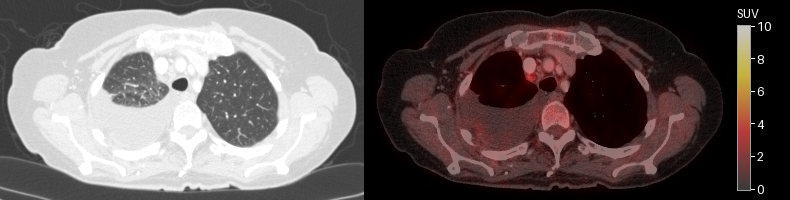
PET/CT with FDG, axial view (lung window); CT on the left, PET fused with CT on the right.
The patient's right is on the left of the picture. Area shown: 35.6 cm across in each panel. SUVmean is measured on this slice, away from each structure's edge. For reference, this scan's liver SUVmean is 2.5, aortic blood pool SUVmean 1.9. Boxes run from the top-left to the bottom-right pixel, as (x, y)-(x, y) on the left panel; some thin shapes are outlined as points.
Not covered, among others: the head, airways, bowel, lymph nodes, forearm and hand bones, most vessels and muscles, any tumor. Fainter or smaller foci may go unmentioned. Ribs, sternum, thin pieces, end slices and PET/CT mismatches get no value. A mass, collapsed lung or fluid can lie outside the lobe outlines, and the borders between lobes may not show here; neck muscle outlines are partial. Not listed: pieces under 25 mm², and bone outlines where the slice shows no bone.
Thoracic level.
[{"structure": "left upper lobe", "location": "(197, 50)-(278, 146)", "uptake": "SUVmean about 0.5, well below the liver"}, {"structure": "right upper lobe", "location": "(103, 52)-(168, 109)", "uptake": "SUVmean about 0.7, well below the liver"}, {"structure": "left deep back muscles", "location": "(194, 147)-(219, 168)", "uptake": "SUVmean about 0.8"}, {"structure": "right deep back muscles", "location": "(157, 146)-(184, 168)", "uptake": "SUVmean about 0.9"}, {"structure": "left scapula", "location": "outline (311, 113) (315, 114) (314, 118) (304, 123) (298, 142) (285, 158) (288, 169) (285, 173) (278, 172) (273, 164) (267, 164) (246, 174) (246, 171) (254, 165) (279, 159) (296, 141) (301, 118)"}, {"structure": "right scapula", "location": "outline (54, 114) (68, 118) (75, 140) (85, 150) (94, 156) (113, 160) (124, 169) (124, 173) (100, 161) (91, 164) (89, 173) (82, 172) (80, 166) (84, 161) (83, 156) (73, 143) (67, 127) (52, 118)"}, {"structure": "sternum", "location": "(155, 29)-(208, 49)"}, {"structure": "vertebrae (parts of two levels)", "location": "(174, 101)-(201, 128) and outline (172, 134) (177, 134) (188, 141) (197, 134) (205, 134) (205, 139) (200, 140) (193, 147) (190, 166) (187, 168) (185, 167) (188, 165) (188, 157) (185, 149) (172, 140) and (211, 144)-(219, 153)", "uptake": "SUVmean about 2.4"}, {"structure": "right ribs", "location": "(92, 75)-(104, 94) and (94, 130)-(104, 143) and (114, 143)-(159, 159)"}, {"structure": "left ribs", "location": "(214, 33)-(233, 54) and (268, 70)-(279, 89) and (277, 120)-(287, 137) and outline (213, 138) (240, 149) (253, 149) (260, 146) (270, 146) (270, 148) (257, 156) (243, 157) (222, 151)"}]